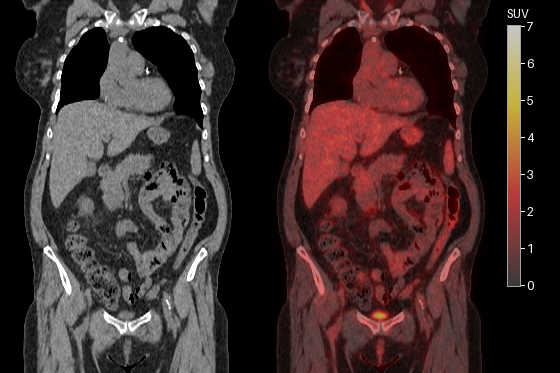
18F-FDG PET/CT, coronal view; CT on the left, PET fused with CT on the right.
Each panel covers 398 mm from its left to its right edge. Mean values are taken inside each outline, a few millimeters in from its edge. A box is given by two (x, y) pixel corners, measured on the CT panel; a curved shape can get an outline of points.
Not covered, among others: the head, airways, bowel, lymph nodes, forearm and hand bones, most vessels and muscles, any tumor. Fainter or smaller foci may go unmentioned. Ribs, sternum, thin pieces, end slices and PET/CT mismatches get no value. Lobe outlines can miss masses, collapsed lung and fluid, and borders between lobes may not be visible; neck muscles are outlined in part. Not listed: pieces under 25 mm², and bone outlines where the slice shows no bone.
The plane lies in the front part of the trunk.
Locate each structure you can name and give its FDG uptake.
Outlined structures:
- Urinary bladder: (118, 311)-(133, 320); peak SUV 4.7 in this picture
- Gallbladder: (86, 161)-(95, 175); SUVmean 1.8
- Right kidney: (79, 195)-(94, 213)
- Liver: (49, 101)-(159, 207); SUVmean 2.1
- Left lower lobe: (175, 107)-(202, 126)
- Right lower lobe: outline (87, 92) (98, 92) (98, 95) (95, 98) (84, 98) (83, 100) (68, 102) (67, 104) (63, 104) (61, 108) (56, 111) (59, 103) (64, 103) (72, 97) (80, 96)
- Right middle lobe: (59, 67)-(103, 102); SUVmean 0.4
- Left upper lobe: (132, 26)-(200, 108); SUVmean 0.5
- Right upper lobe: (62, 28)-(108, 70); SUVmean 0.4
- Pancreas: (101, 154)-(152, 196); SUVmean 1.7
- Spleen: (190, 141)-(200, 173); SUVmean 2.1
- Stomach: (147, 126)-(169, 143); SUVmean 2.3
- Myocardium: outline (146, 75) (155, 75) (167, 82) (171, 98) (164, 110) (142, 111) (135, 108) (129, 90) (133, 90) (142, 104) (150, 109) (160, 107) (167, 98) (167, 92) (159, 81) (152, 80) (139, 83) (137, 79); SUVmean 1.5
- Right atrium: (98, 67)-(123, 108); SUVmean 1.5
- Left ventricle: (130, 81)-(166, 108); SUVmean 1.7
- Right ventricle: (123, 90)-(134, 110)
- Aorta: (109, 41)-(132, 85); SUVmean 1.7
- Left external iliac or femoral artery: (162, 291)-(170, 308)
- Right external iliac or femoral artery: (85, 287)-(90, 295)
- Left external iliac or femoral vein: (161, 298)-(170, 321)
- Right external iliac or femoral vein: (87, 294)-(91, 305)
- Portal and splenic vein: (103, 137)-(108, 141)
- Pulmonary artery: (128, 52)-(143, 72); SUVmean 1.5
- Right gluteus medius: (41, 268)-(50, 291)
- Left gluteus minimus: (194, 266)-(202, 280)
- Right gluteus minimus: (48, 259)-(59, 293); SUVmean 0.8
- Left iliopsoas: (171, 257)-(193, 318); SUVmean 1.1
- Right iliopsoas: (62, 266)-(84, 325); SUVmean 1.0
- Left pubic bone: (128, 311)-(150, 331); SUVmean 2.0
- Left ilium: outline (201, 247) (204, 247) (206, 254) (202, 257) (202, 260) (197, 262) (192, 278) (187, 280) (192, 264); SUVmean 1.8
- Right ilium: outline (46, 246) (50, 247) (66, 274) (70, 287) (69, 293) (64, 290) (56, 262) (44, 252) (44, 247); SUVmean 1.8
- Right pubic bone: (103, 311)-(125, 333); SUVmean 2.0
- Left clavicle: (135, 9)-(145, 23); SUVmean 1.3
- Right clavicle: (105, 11)-(114, 23)
- Sternum: (115, 19)-(120, 25) and (129, 21)-(133, 23)
- Right ribs: (95, 21)-(99, 25) and (81, 28)-(86, 33) and (68, 39)-(73, 46) and (60, 54)-(64, 61) and (57, 71)-(61, 78) and (55, 88)-(59, 100) and (52, 101)-(56, 111) and (48, 127)-(51, 136)
- Left ribs: (150, 21)-(160, 25) and (168, 26)-(174, 31) and (182, 34)-(188, 38) and (191, 45)-(195, 51) and (196, 62)-(200, 68) and (199, 81)-(203, 89) and (201, 103)-(205, 113) and (203, 129)-(206, 138) and (205, 154)-(207, 160)